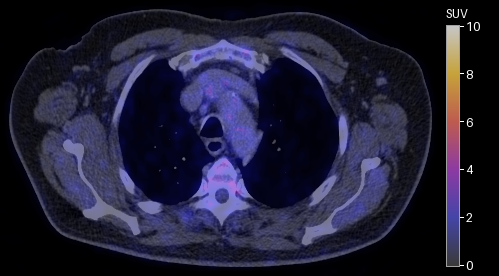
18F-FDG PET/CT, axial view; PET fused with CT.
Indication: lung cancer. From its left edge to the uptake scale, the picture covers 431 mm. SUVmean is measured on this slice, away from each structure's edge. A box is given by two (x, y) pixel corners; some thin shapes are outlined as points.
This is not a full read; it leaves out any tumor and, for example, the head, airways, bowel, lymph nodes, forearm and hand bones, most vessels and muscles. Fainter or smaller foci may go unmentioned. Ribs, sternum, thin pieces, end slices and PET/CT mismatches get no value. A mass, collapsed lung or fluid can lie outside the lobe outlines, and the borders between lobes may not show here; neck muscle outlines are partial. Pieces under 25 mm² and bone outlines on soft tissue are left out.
The slice passes through the chest.
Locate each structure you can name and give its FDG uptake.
| Structure | Location | Uptake |
|---|---|---|
| left lower lobe | (243, 174)-(295, 205) | - |
| left upper lobe | (239, 60)-(336, 199) | SUVmean 0.4 |
| right upper lobe | (120, 63)-(212, 202) | SUVmean 0.5 |
| aorta | (220, 94)-(255, 154) | SUVmean 1.8 |
| left deep back muscles | (227, 212)-(259, 234) | SUVmean 0.8 |
| right deep back muscles | (182, 211)-(216, 233) | SUVmean 1.2 |
| left scapula | outline (374, 157) (379, 162) (365, 173) (359, 193) (334, 215) (332, 224) (335, 229) (304, 243) (307, 227) (322, 223) (357, 192) (362, 161) | SUVmean 1.1 |
| right scapula | outline (66, 140) (83, 146) (81, 170) (84, 177) (107, 204) (135, 217) (138, 232) (134, 233) (124, 220) (112, 214) (91, 218) (83, 213) (94, 204) (95, 198) (80, 176) (76, 156) (64, 148) | SUVmean 0.8 |
| sternum | (193, 40)-(255, 68) | - |
| vertebrae (parts of two levels) | (208, 159)-(236, 178) and outline (209, 182) (234, 183) (234, 196) (251, 207) (235, 208) (220, 222) (207, 207) (192, 208) (191, 203) (209, 195) | SUVmean 1.9 |
| right ribs | (170, 57)-(178, 68) and outline (146, 58) (150, 58) (149, 62) (133, 81) (125, 95) (121, 111) (113, 120) (120, 95) (128, 78) and (120, 171)-(133, 193) and (195, 181)-(206, 195) and (140, 202)-(161, 213) | - |
| left ribs | (282, 49)-(321, 84) and (339, 118)-(346, 154) and (310, 177)-(333, 205) and (238, 180)-(249, 196) | - |